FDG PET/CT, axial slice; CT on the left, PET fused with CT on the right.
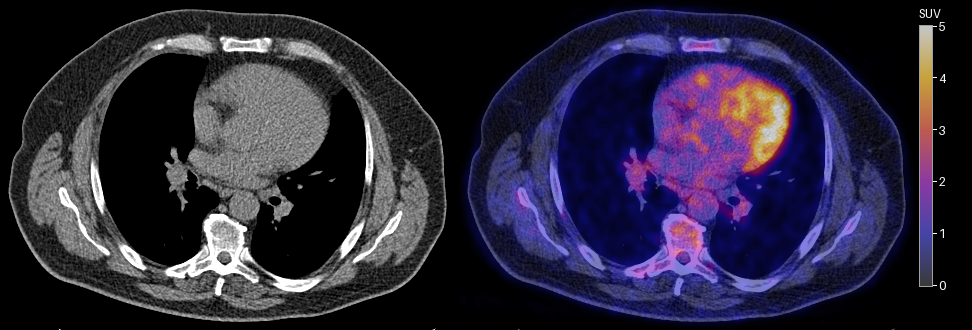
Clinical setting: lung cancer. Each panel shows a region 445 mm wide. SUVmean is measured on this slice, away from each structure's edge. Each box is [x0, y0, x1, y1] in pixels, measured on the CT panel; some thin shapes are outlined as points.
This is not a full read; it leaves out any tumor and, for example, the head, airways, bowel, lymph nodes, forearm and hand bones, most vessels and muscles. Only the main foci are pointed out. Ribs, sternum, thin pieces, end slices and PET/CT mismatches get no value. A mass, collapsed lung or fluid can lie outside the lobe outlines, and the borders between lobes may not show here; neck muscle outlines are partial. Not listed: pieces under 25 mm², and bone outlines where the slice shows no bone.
Chest.
[{"structure": "lower lobe of the left lung", "location": "[252, 205, 350, 277]", "uptake": "mean SUV 0.6"}, {"structure": "lower lobe of the right lung", "location": "[117, 184, 218, 263]", "uptake": "mean SUV 0.6"}, {"structure": "middle lobe of the right lung", "location": "[122, 55, 205, 178]", "uptake": "mean SUV 0.5"}, {"structure": "upper lobe of the left lung", "location": "[279, 92, 365, 221]", "uptake": "mean SUV 0.6"}, {"structure": "upper lobe of the right lung", "location": "[100, 61, 167, 223]", "uptake": "mean SUV 0.5"}, {"structure": "heart muscle", "location": "[260, 95, 330, 168]", "uptake": "mean SUV 3.6"}, {"structure": "left atrium", "location": "[209, 145, 276, 183]", "uptake": "mean SUV 1.7"}, {"structure": "right atrium", "location": "[191, 93, 221, 140]", "uptake": "mean SUV 1.6"}, {"structure": "left ventricle", "location": "[257, 112, 316, 152]", "uptake": "mean SUV 3.6"}, {"structure": "right ventricle", "location": "[215, 64, 310, 117]", "uptake": "mean SUV 2.4"}, {"structure": "aorta", "location": "[220, 115, 256, 148] and [229, 192, 259, 220]", "uptake": "mean SUV 1.9"}, {"structure": "pulmonary artery", "location": "[282, 204, 291, 214]"}, {"structure": "left paraspinal muscles", "location": "[226, 276, 264, 300]", "uptake": "mean SUV 0.6"}, {"structure": "right paraspinal muscles", "location": "[179, 273, 214, 292]", "uptake": "mean SUV 0.6"}, {"structure": "left scapula", "location": "outline 399,212 401,216 394,230 384,235 368,254 354,261 357,256 368,251 374,245 389,221"}, {"structure": "right scapula", "location": "outline 61,188 65,189 77,208 87,235 106,249 108,254 101,251 83,234 74,210 61,202 59,195"}, {"structure": "sternum", "location": "[222, 39, 263, 51]"}, {"structure": "vertebrae (parts of two levels)", "location": "[189, 215, 258, 281] and [215, 278, 224, 294]", "uptake": "mean SUV 2.1"}, {"structure": "right ribs", "location": "[91, 162, 104, 214] and [120, 246, 145, 269] and outline 204,246 207,248 207,254 193,265 184,274 184,277 166,272 171,267 194,257"}, {"structure": "left ribs", "location": "[365, 122, 371, 184] and [340, 224, 362, 258] and [241, 248, 255, 264] and [268, 273, 318, 291]"}]